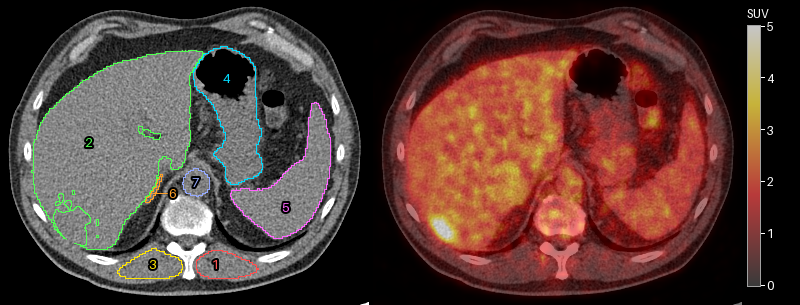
[18F]FDG PET/CT, axial slice; left: CT; right: fused PET/CT.
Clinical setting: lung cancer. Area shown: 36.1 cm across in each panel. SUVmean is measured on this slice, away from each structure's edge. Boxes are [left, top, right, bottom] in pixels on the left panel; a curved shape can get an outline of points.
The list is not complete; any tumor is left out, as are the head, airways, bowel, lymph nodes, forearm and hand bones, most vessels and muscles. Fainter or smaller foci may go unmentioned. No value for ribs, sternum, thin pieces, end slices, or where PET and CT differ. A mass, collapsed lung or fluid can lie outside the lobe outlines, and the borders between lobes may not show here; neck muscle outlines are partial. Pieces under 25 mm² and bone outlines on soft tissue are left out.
Abdominal level.
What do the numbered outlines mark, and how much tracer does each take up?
1: left paraspinal muscles, mean SUV 0.9
2: liver, mean SUV 2.3
3: right paraspinal muscles, mean SUV 1.0
4: stomach with its contents, mean SUV 0.9
5: spleen, mean SUV 2.0
6: right adrenal
7: aorta, mean SUV 2.4
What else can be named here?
Lower lobe of the left lung: [226, 236, 245, 249]
IVC: [159, 157, 170, 170]
Vertebrae (parts of two levels): [171, 196, 178, 201] and [168, 217, 210, 235] and [168, 242, 179, 247] and [196, 242, 204, 247] and outline 168,248 182,251 204,250 193,257 190,265 193,271 192,278 183,276 186,269 185,260
Right ribs: [34, 91, 42, 107] and [25, 142, 30, 158] and [33, 203, 44, 219] and [86, 254, 116, 264]
Left ribs: [331, 94, 338, 113] and [337, 143, 342, 159] and [322, 197, 335, 216] and [259, 251, 290, 261]
Further areas of uptake in the abdomen or pelvis: [59, 218, 80, 239]; peak above the display maximum of SUV 5.